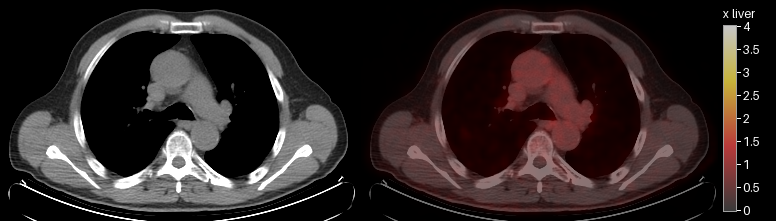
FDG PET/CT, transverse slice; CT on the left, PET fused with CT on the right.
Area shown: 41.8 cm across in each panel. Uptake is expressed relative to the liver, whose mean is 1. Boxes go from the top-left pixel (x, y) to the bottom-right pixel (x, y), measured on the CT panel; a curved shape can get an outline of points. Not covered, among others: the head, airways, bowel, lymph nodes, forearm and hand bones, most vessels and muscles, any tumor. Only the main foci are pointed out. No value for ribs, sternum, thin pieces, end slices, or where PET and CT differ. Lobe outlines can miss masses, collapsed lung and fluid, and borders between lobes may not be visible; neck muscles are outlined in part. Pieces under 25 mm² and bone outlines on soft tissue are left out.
Chest.
The left lower lobe is at (204, 135) to (263, 176), mean uptake 0.3 times the liver's. The right lower lobe is at outline (170, 122) (172, 129) (158, 146) (155, 156) (140, 170) (130, 175) (121, 175) (100, 162) (125, 145) (160, 134), mean uptake 0.3 times the liver's. The left upper lobe is at (191, 34) to (277, 156), mean uptake 0.2 times the liver's. Right upper lobe (81, 32) to (179, 159): mean uptake 0.2 times the liver's. The aorta is at (152, 52) to (189, 88) and (191, 121) to (219, 151), mean uptake 0.7 times the liver's. The pulmonary artery is at (187, 78) to (224, 125), mean uptake 0.7 times the liver's. Left deep back muscles (183, 177) to (207, 196): mean uptake 0.3 times the liver's. Right deep back muscles (148, 176) to (174, 196): mean uptake 0.3 times the liver's. The left scapula is at outline (304, 145) (310, 147) (309, 154) (296, 157) (283, 171) (259, 189) (263, 181) (278, 172) (296, 151). Right scapula at outline (51, 146) (57, 147) (97, 186) (64, 159) (50, 157) (47, 154) (47, 150). Sternum: (171, 23) to (200, 33). Vertebrae (parts of two levels) outline (178, 132) (189, 139) (190, 160) (207, 176) (207, 181) (190, 173) (179, 178) (170, 173) (150, 176) (152, 171) (157, 171) (166, 164) (167, 141) and (176, 182) to (180, 191): mean uptake 0.5 times the liver's. Right ribs at (84, 44) to (110, 80) and (75, 117) to (84, 146) and outline (162, 148) (164, 148) (165, 157) (140, 181) (125, 187) (116, 186) (120, 180) (145, 170) (160, 156) and (89, 160) to (104, 176). Left ribs at (269, 74) to (282, 101) and (273, 131) to (284, 155) and outline (194, 154) (217, 174) (228, 180) (229, 185) (213, 183) (194, 158) and (248, 168) to (266, 183).